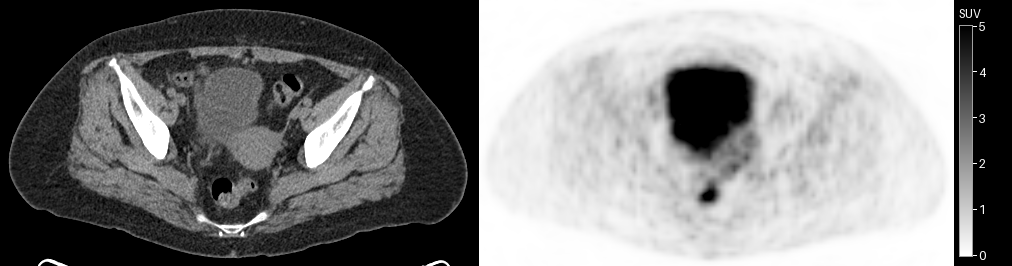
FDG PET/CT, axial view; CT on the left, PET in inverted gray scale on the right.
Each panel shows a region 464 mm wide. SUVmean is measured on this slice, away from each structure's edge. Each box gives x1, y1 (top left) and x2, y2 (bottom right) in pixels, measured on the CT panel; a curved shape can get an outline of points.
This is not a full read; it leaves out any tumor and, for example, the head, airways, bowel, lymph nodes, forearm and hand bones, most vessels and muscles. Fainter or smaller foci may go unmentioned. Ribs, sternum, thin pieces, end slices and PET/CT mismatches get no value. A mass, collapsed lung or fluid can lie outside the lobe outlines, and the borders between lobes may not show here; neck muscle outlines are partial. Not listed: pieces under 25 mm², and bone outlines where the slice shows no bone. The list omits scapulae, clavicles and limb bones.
Pelvis.
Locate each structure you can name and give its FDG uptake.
| Structure | Location | Uptake |
|---|---|---|
| left iliac artery | x1=303 y1=97 x2=311 y2=104 | - |
| right iliac artery | x1=166 y1=88 x2=174 y2=96 | - |
| left iliac vein | x1=289 y1=105 x2=301 y2=119 | - |
| right iliac vein | x1=175 y1=94 x2=185 y2=105 | - |
| left gluteus maximus | x1=271 y1=171 x2=399 y2=228 | SUVmean 0.7 |
| right gluteus maximus | outline 75,138 105,165 144,178 170,192 198,224 182,227 131,202 82,184 71,167 71,146 | SUVmean 0.6 |
| left gluteus medius | x1=325 y1=102 x2=396 y2=181 | SUVmean 0.8 |
| right gluteus medius | x1=80 y1=80 x2=125 y2=161 and x1=140 y1=166 x2=147 y2=170 | SUVmean 0.8 |
| left gluteus minimus | outline 371,92 381,95 382,104 373,112 356,141 341,157 334,159 337,148 356,121 360,103 | SUVmean 0.9 |
| right gluteus minimus | outline 105,74 114,78 125,113 141,138 144,150 129,142 112,114 103,85 | SUVmean 1.0 |
| left iliopsoas | x1=300 y1=78 x2=361 y2=130 | SUVmean 0.9 |
| right iliopsoas | outline 128,66 174,103 170,121 163,122 146,105 125,74 | SUVmean 1.0 |
| left hip bone | outline 371,75 371,87 362,91 358,108 341,139 324,161 309,167 305,156 306,137 333,117 348,98 361,91 | SUVmean 1.2 |
| right hip bone | outline 112,58 148,110 167,128 167,150 161,159 148,150 129,117 120,77 109,65 | SUVmean 1.2 |
| sacrum | x1=215 y1=212 x2=267 y2=234 and x1=197 y1=214 x2=207 y2=221 | - |
There is increased uptake at x1=189 y1=68 x2=269 y2=150 and x1=223 y1=189 x2=235 y2=200 (brightest of these: peak above SUV 5, the top of the scale).